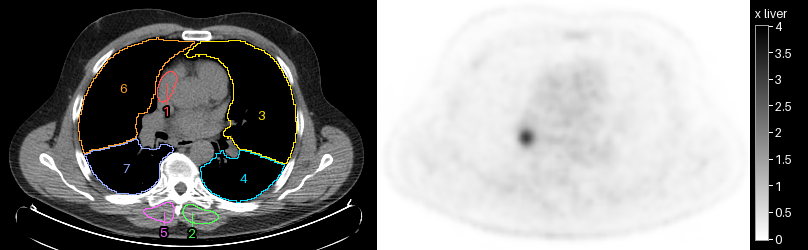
[18F]FDG PET/CT, axial view; left: CT; right: PET, darker meaning more uptake.
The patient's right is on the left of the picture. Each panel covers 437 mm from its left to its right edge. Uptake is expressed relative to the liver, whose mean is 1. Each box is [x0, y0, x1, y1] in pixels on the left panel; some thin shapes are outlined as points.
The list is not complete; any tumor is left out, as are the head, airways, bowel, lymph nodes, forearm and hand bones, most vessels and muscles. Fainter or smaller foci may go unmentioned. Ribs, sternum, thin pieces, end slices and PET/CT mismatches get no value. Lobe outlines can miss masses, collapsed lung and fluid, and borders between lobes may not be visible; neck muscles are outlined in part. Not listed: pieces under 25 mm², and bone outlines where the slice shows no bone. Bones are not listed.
Chest.
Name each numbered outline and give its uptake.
1: right atrium, about 0.7 x liver
2: left paraspinal muscles, about 0.3 x liver
3: upper lobe of the left lung, about 0.2 x liver
4: lower lobe of the left lung, about 0.4 x liver
5: right paraspinal muscles, about 0.4 x liver
6: upper lobe of the right lung, about 0.2 x liver
7: lower lobe of the right lung, about 0.5 x liver
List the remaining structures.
Middle lobe of the right lung: [148, 95, 155, 111] and [136, 114, 142, 131]
Left atrium: [178, 115, 209, 132]
Aorta: [173, 82, 205, 108] and [189, 140, 214, 163]; about 0.7 x liver
Right ventricular outflow tract where it becomes the main pulmonary artery: [193, 61, 227, 99]; about 0.7 x liver
Pulmonary artery: [146, 123, 161, 135] and [229, 147, 236, 154]
Focal uptake in the chest, right of the midline, next to the lower lobe of the right lung and the pulmonary artery, at [141, 131, 158, 146]: up to 3.1 x liver.